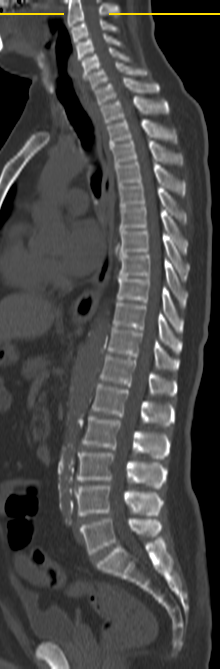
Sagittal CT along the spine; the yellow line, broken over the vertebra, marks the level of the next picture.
The line crosses the C2 vertebral body.
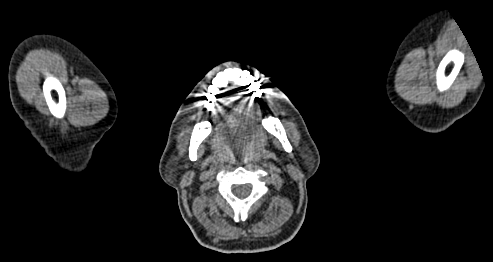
Axial CT, soft-tissue window.
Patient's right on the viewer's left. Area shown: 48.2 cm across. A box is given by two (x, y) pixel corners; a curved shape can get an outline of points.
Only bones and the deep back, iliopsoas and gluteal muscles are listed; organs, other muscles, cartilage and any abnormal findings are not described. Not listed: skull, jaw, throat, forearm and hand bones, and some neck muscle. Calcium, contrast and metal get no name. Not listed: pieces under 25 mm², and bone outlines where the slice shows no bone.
Anatomy:
- C2 vertebra: (217, 167)-(270, 220)
- Left humerus: (437, 48)-(463, 89)
- Right humerus: (43, 74)-(65, 116)